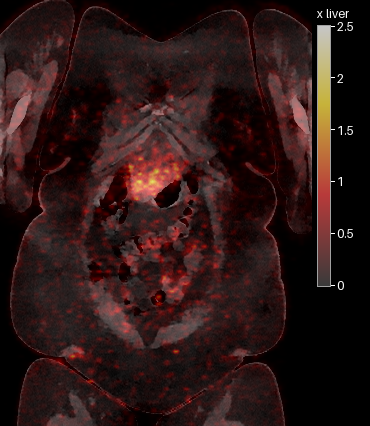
[18F]FDG PET/CT, coronal reformat; PET fused with CT.
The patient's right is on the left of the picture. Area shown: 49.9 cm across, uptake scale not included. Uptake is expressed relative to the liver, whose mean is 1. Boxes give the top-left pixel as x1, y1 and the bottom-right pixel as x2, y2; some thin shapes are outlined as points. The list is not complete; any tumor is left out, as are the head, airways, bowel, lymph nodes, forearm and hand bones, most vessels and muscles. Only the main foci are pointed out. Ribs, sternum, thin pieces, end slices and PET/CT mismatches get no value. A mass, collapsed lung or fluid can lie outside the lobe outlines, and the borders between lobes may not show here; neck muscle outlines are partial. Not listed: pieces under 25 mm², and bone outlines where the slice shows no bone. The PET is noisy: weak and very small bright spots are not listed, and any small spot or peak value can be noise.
The plane lies in the front part of the trunk.
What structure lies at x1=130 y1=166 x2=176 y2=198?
Liver, here 1.1 times the whole liver's mean.
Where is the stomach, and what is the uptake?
At x1=152 y1=177 x2=184 y2=208; mean uptake 0.2 times the liver's.
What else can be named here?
Right humerus: x1=9 y1=94 x2=29 y2=134; mean uptake 0.4 times the liver's
Left humerus: x1=292 y1=96 x2=308 y2=133; mean uptake 0.4 times the liver's